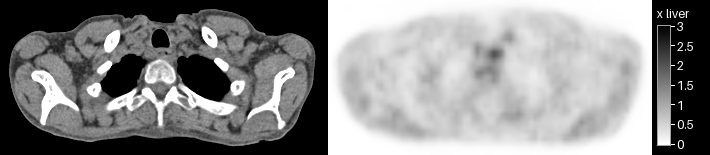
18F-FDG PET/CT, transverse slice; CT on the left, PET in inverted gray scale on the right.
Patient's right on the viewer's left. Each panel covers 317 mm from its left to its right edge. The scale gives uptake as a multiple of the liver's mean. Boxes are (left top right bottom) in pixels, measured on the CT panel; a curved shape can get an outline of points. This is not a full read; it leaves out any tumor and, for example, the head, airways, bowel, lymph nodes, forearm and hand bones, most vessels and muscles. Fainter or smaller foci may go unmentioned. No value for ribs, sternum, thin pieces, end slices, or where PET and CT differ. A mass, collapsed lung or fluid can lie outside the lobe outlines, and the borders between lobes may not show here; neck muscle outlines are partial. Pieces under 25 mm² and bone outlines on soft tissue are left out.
Level of the thoracic inlet.
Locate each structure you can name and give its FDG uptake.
Left upper lobe, (178 55 228 99), mean uptake 0.4 times the liver's. Right upper lobe (103 55 142 94): mean uptake 0.4 times the liver's. Left deep back muscles (166 105 193 125): mean uptake 0.9 times the liver's. The right deep back muscles are at (128 103 156 124), mean uptake 0.7 times the liver's. Left clavicle: (202 27 216 47). Right clavicle at (105 30 119 51). The left scapula is at outline 287,68 291,68 294,73 280,88 278,112 283,125 279,127 272,111 251,112 270,98 275,76, mean uptake 0.6 times the liver's. Right scapula outline 40,70 51,75 75,106 53,106 44,123 41,122 41,103 46,91 31,76: mean uptake 0.6 times the liver's. The vertebrae (parts of two levels) are at (145 60 174 82) and (128 88 154 110) and (166 88 193 108) and (155 101 164 124), mean uptake 1.2 times the liver's. Right ribs: (98 61 111 73) and (88 83 101 96) and (108 91 135 108). Left ribs: (214 58 227 70) and (231 81 244 94) and outline 178,85 206,100 234,107 227,113 214,113 195,104.
A focus of increased uptake lies in the lower neck or upper chest, near the midline, next to the spine, at (159 48 173 62); peak uptake 2.0 times the liver's mean.